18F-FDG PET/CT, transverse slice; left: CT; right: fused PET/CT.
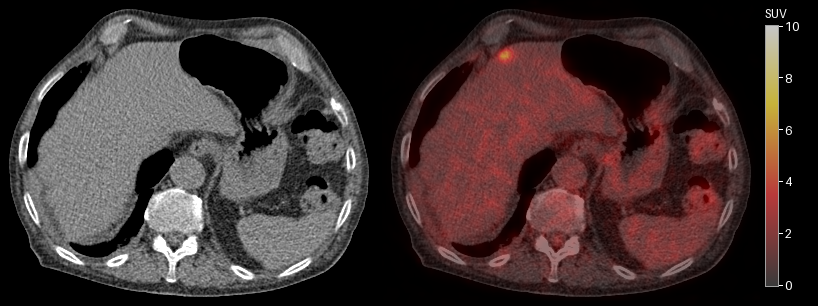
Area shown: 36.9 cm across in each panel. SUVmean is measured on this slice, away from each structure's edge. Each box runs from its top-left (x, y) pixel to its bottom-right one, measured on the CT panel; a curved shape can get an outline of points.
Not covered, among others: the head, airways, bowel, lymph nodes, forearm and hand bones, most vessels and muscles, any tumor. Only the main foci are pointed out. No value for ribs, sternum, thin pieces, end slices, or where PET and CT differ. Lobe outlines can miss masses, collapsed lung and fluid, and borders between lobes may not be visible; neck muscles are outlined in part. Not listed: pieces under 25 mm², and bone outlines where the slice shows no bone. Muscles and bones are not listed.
Level of the lung bases and upper abdomen.
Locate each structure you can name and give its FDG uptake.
| Structure | Location | Uptake |
|---|---|---|
| liver | (38, 42) to (236, 238) | SUVmean 1.7 |
| right lower lobe | outline (161, 151) (170, 152) (173, 161) (159, 181) (151, 186) (151, 195) (144, 200) (142, 223) (137, 232) (129, 232) (106, 255) (90, 256) (75, 250) (74, 247) (108, 242) (120, 232) (137, 205) (141, 166) and outline (41, 105) (42, 113) (46, 117) (50, 111) (54, 111) (54, 106) (56, 111) (37, 140) (34, 149) (36, 159) (33, 164) (28, 153) (29, 140) and (77, 68) to (86, 78) | SUVmean 0.3, well below the liver |
| right middle lobe | (43, 69) to (80, 116) | - |
| spleen | (235, 211) to (334, 268) | SUVmean 1.8, similar to the liver |
| stomach | (178, 35) to (288, 202) | SUVmean 0.8, below the liver |
| aorta | (171, 156) to (205, 188) | SUVmean 1.7, similar to the liver |
| inferior vena cava | (140, 134) to (171, 156) | SUVmean 1.5, similar to the liver |
There is increased uptake at (117, 51) to (128, 59) (peak SUV 5.8 in this picture).